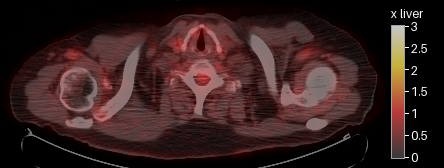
FDG PET/CT, axial slice; PET fused with CT.
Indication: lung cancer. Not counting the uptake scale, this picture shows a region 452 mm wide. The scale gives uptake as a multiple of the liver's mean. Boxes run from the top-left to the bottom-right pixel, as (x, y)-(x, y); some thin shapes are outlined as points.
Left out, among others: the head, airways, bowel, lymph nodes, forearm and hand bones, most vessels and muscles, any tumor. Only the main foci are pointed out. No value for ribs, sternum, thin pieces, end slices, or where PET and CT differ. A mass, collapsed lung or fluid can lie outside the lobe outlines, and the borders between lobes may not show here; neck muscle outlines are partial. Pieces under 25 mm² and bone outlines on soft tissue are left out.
The slice passes through the thoracic inlet.
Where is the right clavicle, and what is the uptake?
Outline (134, 51) (136, 61) (128, 98) (110, 116) (96, 118) (95, 111) (120, 90) (127, 61); mean uptake 0.3 times the liver's.
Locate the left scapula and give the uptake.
At (280, 84)-(320, 106) and (307, 118)-(326, 129); mean uptake 0.3 times the liver's.
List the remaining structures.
Left humerus: (305, 66)-(336, 101); mean uptake 0.1 times the liver's
Right deep back muscles: (171, 87)-(191, 113); mean uptake 0.4 times the liver's
Vertebrae (parts of two levels): outline (202, 62) (211, 65) (216, 74) (224, 73) (227, 76) (220, 85) (206, 94) (201, 104) (201, 114) (198, 114) (195, 112) (195, 93) (180, 76) (171, 71) (186, 73) (193, 64) (201, 65) and (170, 79)-(174, 85) and (226, 82)-(234, 91)
Right scapula: (67, 116)-(92, 127)
Left deep back muscles: (206, 93)-(227, 117); mean uptake 0.4 times the liver's
Left clavicle: (252, 36)-(275, 91)
Right humerus: (60, 67)-(97, 111); mean uptake 0.3 times the liver's